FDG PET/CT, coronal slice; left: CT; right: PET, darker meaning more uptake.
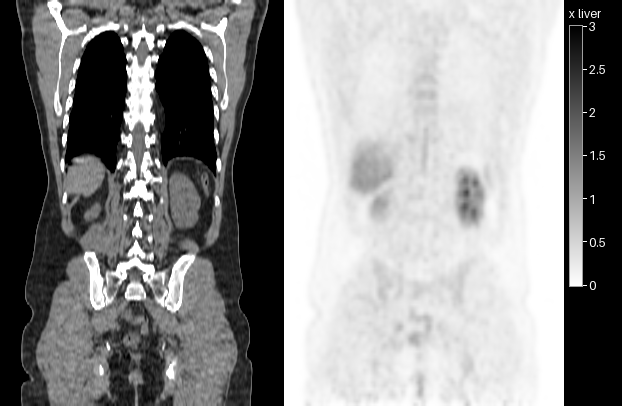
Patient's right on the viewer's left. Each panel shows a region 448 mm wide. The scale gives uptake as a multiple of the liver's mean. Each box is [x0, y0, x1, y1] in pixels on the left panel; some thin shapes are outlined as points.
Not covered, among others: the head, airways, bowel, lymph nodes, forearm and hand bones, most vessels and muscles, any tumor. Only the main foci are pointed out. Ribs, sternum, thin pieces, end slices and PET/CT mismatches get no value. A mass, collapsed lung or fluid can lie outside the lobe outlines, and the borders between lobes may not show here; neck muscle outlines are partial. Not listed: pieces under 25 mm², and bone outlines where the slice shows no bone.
The plane lies in the back part of the trunk.
Left kidney, [170, 175, 200, 227], mean uptake 1.3 times the liver's. Right kidney at [84, 203, 100, 221]. The liver is at [67, 156, 104, 196], mean uptake on this slice 1.1 times the whole liver's mean. Left lower lobe, [155, 31, 216, 171], mean uptake 0.2 times the liver's. The right lower lobe is at [67, 53, 126, 171], mean uptake 0.3 times the liver's. Right upper lobe, [81, 31, 122, 61], mean uptake 0.2 times the liver's. Left deep back muscles, [144, 203, 164, 255] and [147, 9, 165, 30], mean uptake 0.4 times the liver's. Right deep back muscles, [105, 194, 131, 264] and [121, 12, 140, 33], mean uptake 0.3 times the liver's. Left gluteus maximus [180, 297, 233, 405]: mean uptake 0.2 times the liver's. The right gluteus maximus is at [40, 281, 101, 405], mean uptake 0.3 times the liver's. Left gluteus medius, [183, 259, 214, 308], mean uptake 0.2 times the liver's. Right gluteus medius, [67, 256, 88, 302], mean uptake 0.3 times the liver's. Left ilium [164, 253, 194, 311]: mean uptake 0.5 times the liver's. Left ischium at [166, 359, 175, 380]. Right ilium [84, 253, 104, 308]: mean uptake 0.6 times the liver's. The right ischium is at [99, 365, 102, 374]. The sacrum is at [143, 272, 167, 305] and [103, 272, 125, 305] and [125, 284, 145, 299], mean uptake 0.5 times the liver's. The left scapula is at outline 226,0 240,0 240,2 238,2 237,3 237,5 235,6 235,8 233,8 232,9 232,11 230,11 229,12 229,15 227,19 226,24 225,25 225,30 223,34 223,40 225,44 225,77 226,78 226,93 227,94 227,102 226,103 225,108 221,108 221,103 222,102 222,100 224,99 224,94 225,93 225,87 226,86 226,78 224,74 224,47 223,46 222,41 221,40 221,37 220,36 218,36 218,34 217,33 214,33 214,31 213,30 204,30 204,28 202,27 202,25 217,25 218,24 218,22 220,22 221,21 221,19 223,19 224,18 224,12 226,8, mean uptake 0.3 times the liver's. The right scapula is at outline 54,0 55,0 55,2 56,3 60,3 60,5 61,6 61,8 60,9 60,11 61,12 61,18 62,19 62,21 64,22 64,24 66,25 66,27 67,28 70,28 70,30 71,31 74,31 75,30 75,28 85,28 85,30 81,30 80,31 80,33 70,33 69,34 69,36 67,36 66,37 66,40 64,41 63,46 61,50 61,58 60,59 60,77 58,78 58,102 60,103 60,105 61,106 61,111 60,112 60,115 57,115 57,112 55,111 55,109 54,108 54,94 56,93 56,84 57,83 58,78 59,77 59,53 60,52 60,47 62,43 62,34 61,33 60,28 58,27 58,25 57,24 56,19 54,18 54,16 53,15 51,15 51,12 50,11 50,9 48,8 48,3 53,3 54,2, mean uptake 0.3 times the liver's. Vertebrae (parts of 15 levels), [142, 25, 144, 30] and [124, 25, 127, 30] and [157, 25, 162, 33] and [133, 31, 153, 40] and [132, 37, 139, 49] and [147, 37, 153, 49] and [130, 56, 150, 71] and [130, 72, 150, 86] and [130, 87, 150, 102] and [128, 103, 150, 118] and [128, 119, 138, 130] and [140, 119, 149, 130] and [127, 134, 131, 146] and [145, 134, 149, 146] and [124, 153, 135, 177] and [141, 153, 152, 174] and [124, 172, 129, 183] and [146, 172, 160, 183] and [129, 181, 146, 199] and [148, 191, 152, 199] and [123, 194, 128, 199] and [133, 203, 142, 214] and [124, 215, 126, 218] and [149, 215, 151, 221] and [133, 222, 141, 236] and [148, 234, 151, 243] and outline 135,240 138,244 139,249 142,250 143,253 145,253 144,258 141,258 138,252 132,252 131,255 128,255 129,250 131,250 134,246 and [150, 253, 153, 258] and [120, 259, 150, 271], mean uptake 0.6 times the liver's. Right ribs: outline 108,22 113,22 114,25 118,25 116,30 100,30 99,33 95,33 94,36 91,36 90,40 87,40 82,46 84,37 87,36 89,31 93,31 94,28 100,28 101,25 107,25 and [122, 37, 127, 43] and [127, 53, 132, 58] and [73, 59, 79, 74] and [127, 66, 130, 77] and [69, 81, 74, 93] and [66, 97, 72, 111] and [125, 112, 128, 124] and [63, 116, 67, 127] and [62, 134, 66, 146] and [122, 134, 126, 143] and [61, 159, 63, 171] and [117, 159, 122, 168] and [63, 194, 65, 202]. Left ribs at outline 177,22 184,22 185,25 191,25 192,28 196,28 196,30 199,31 201,36 199,36 198,33 195,33 194,30 188,30 187,27 170,27 170,25 176,25 and [157, 41, 164, 46] and [205, 47, 212, 61] and [152, 53, 157, 61] and [210, 69, 216, 80] and [150, 69, 153, 77] and [152, 84, 153, 90] and [212, 87, 217, 99] and [214, 106, 218, 121] and [150, 112, 154, 124] and [214, 131, 218, 143] and [150, 134, 154, 143] and [217, 159, 220, 171] and [155, 159, 159, 168] and [215, 197, 219, 205].
On PET there is increased uptake at [181, 191, 183, 193], in or next to the left kidney (peak uptake 2.1 times the liver's mean).